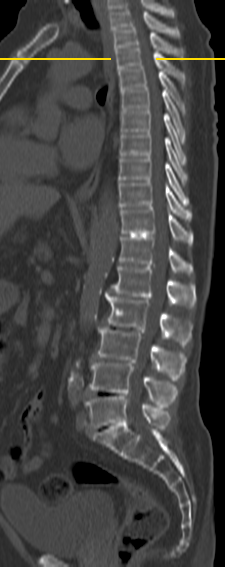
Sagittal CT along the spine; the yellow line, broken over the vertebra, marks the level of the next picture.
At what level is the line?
The slice is at T4.
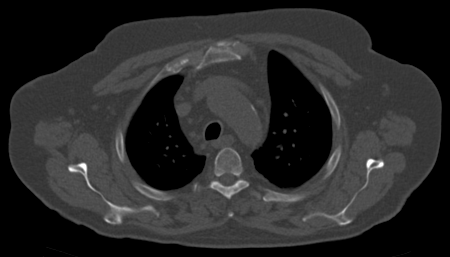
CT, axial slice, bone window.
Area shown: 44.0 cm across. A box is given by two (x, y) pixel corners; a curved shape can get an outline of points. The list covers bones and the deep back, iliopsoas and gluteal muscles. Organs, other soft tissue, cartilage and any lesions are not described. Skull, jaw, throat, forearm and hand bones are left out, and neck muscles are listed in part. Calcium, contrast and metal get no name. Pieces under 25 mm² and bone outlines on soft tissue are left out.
T4 vertebra: (215, 147)-(241, 175) and (208, 179)-(247, 197). The left 3rd rib is at (321, 86)-(340, 128). Left 4th rib at (324, 147)-(340, 178). Left 5th rib at (261, 188)-(301, 200). Right 2nd rib at (145, 64)-(175, 91). The right 3rd rib is at (116, 133)-(123, 161). The right 4th rib is at (135, 182)-(174, 200). The sternum is at (197, 41)-(240, 68). The left scapula is at outline (369, 158) (381, 160) (383, 166) (369, 173) (366, 185) (348, 207) (346, 214) (351, 220) (339, 224) (319, 215) (308, 219) (310, 212) (320, 211) (331, 215) (341, 210) (364, 185) (366, 161). The right scapula is at outline (80, 162) (87, 166) (90, 184) (107, 200) (134, 208) (151, 205) (154, 211) (126, 213) (119, 223) (106, 221) (104, 218) (109, 208) (101, 195) (88, 186) (80, 173) (68, 169) (69, 165). The left deep back muscles are at (233, 193)-(267, 215). Right deep back muscles: (190, 192)-(223, 218).